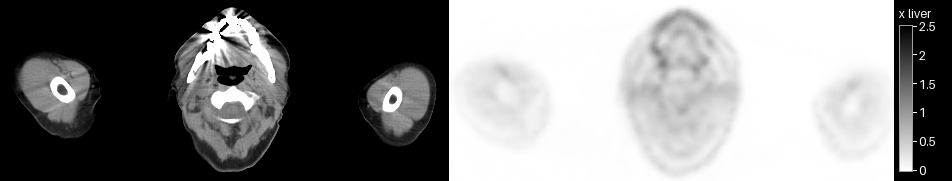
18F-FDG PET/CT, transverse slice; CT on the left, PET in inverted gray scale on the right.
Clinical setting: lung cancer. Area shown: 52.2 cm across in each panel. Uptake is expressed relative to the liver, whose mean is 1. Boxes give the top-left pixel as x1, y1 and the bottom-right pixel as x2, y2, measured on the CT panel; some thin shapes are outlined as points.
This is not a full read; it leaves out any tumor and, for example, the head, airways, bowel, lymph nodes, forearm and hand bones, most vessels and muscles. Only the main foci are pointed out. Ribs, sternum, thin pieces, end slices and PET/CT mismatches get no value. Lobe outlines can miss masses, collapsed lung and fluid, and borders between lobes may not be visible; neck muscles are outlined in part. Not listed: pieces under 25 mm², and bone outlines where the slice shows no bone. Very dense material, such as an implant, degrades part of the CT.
Level of the upper cervical spine.
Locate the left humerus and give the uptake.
At x1=383 y1=87 x2=401 y2=110; mean uptake 0.3 times the liver's.
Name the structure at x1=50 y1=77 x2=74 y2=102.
Right humerus, mean uptake 0.2 times the liver's.
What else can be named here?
Cervical vertebrae (parts of two levels): x1=212 y1=87 x2=257 y2=108 and x1=226 y1=120 x2=234 y2=122; mean uptake 0.5 times the liver's